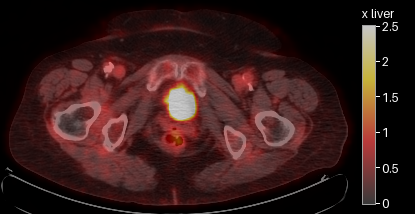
18F-FDG PET/CT, transverse slice; PET fused with CT.
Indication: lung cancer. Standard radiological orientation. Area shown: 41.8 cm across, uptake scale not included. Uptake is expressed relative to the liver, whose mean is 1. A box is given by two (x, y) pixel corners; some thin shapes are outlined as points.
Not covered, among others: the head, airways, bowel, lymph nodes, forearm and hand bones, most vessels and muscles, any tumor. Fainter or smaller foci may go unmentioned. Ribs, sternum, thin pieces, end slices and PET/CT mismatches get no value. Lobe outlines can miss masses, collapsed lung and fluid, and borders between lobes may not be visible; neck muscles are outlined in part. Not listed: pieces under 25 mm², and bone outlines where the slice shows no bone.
Pelvis.
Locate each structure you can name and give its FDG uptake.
[{"structure": "bladder", "location": "(160, 82)-(190, 118)", "uptake": "peak above the display maximum of 2.5 x liver"}, {"structure": "left femoral artery", "location": "(243, 74)-(250, 81)"}, {"structure": "right femoral artery", "location": "(104, 63)-(112, 72)"}, {"structure": "left femoral vein", "location": "(233, 76)-(241, 84)"}, {"structure": "right femoral vein", "location": "(113, 66)-(124, 77)"}, {"structure": "left gluteus maximus", "location": "(197, 153)-(285, 190)", "uptake": "about 0.3 x liver"}, {"structure": "right gluteus maximus", "location": "(65, 145)-(153, 189)", "uptake": "about 0.3 x liver"}, {"structure": "left iliopsoas muscle", "location": "(255, 90)-(270, 108)", "uptake": "about 0.3 x liver"}, {"structure": "right iliopsoas muscle", "location": "(83, 77)-(102, 96)", "uptake": "about 0.4 x liver"}, {"structure": "left pubis", "location": "(180, 62)-(205, 96)"}, {"structure": "left ischium", "location": "(224, 126)-(245, 158)", "uptake": "about 0.4 x liver"}, {"structure": "right ischium", "location": "(102, 115)-(126, 151)", "uptake": "about 0.5 x liver"}, {"structure": "right pubis", "location": "(147, 60)-(177, 90)"}, {"structure": "left femur", "location": "(255, 111)-(294, 146)", "uptake": "about 0.3 x liver"}, {"structure": "right femur", "location": "(53, 101)-(100, 140)", "uptake": "about 0.2 x liver"}]